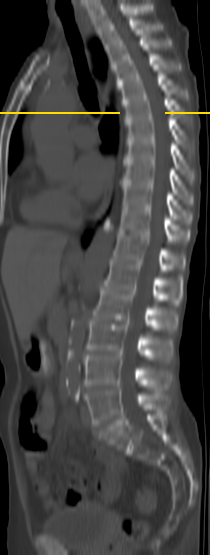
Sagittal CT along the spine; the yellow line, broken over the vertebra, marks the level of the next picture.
Level: T6.
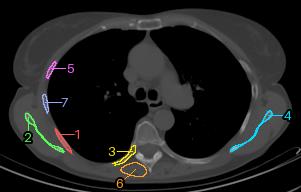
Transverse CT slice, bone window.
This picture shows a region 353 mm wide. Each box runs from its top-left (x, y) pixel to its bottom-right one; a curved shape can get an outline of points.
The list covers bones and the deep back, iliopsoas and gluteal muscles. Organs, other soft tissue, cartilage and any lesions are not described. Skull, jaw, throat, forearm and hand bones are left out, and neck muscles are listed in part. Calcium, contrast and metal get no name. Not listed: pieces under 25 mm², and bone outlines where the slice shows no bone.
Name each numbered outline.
1: right rib
2: right scapula
3: right rib
4: left scapula
5: right rib
6: right paraspinal muscles
7: right rib
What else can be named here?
T6: (135, 121) to (160, 145) and (136, 155) to (161, 171)
Part of T7: (153, 151) to (161, 157) and (136, 152) to (143, 157)
Sternum: (136, 18) to (161, 30)
Left paraspinal muscles: (154, 160) to (181, 175)
Left ribs: (205, 28) to (217, 37) and (240, 60) to (250, 73) and (252, 85) to (257, 98) and (239, 112) to (249, 133) and outline (162, 140) (168, 149) (180, 157) (187, 159) (211, 158) (205, 163) (182, 163) (162, 150)